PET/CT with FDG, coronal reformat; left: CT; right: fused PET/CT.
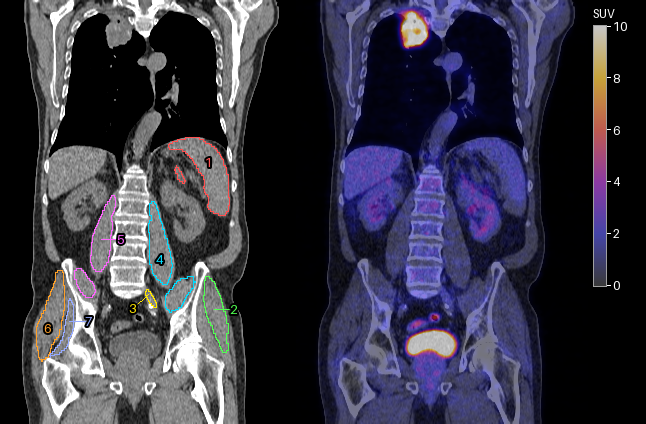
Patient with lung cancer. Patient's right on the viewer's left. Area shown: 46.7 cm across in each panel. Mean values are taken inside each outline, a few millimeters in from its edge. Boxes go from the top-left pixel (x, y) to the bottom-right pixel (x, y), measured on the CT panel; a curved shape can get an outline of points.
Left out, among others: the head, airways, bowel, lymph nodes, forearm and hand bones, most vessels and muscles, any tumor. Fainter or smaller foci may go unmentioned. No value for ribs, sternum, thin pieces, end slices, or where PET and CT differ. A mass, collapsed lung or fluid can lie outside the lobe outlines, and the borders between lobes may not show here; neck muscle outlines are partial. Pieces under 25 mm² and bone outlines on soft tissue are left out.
The plane lies in the back part of the trunk.
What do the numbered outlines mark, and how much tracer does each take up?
1: spleen, SUVmean about 1.7, below the liver
2: left gluteus medius, SUVmean about 0.8
3: left iliac vein
4: left iliopsoas, SUVmean about 1.0
5: right iliopsoas, SUVmean about 0.9
6: right gluteus medius, SUVmean about 0.7
7: right gluteus minimus, SUVmean about 0.7
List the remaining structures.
Left adrenal gland: (158, 158) to (165, 173)
Urinary bladder: (109, 332) to (160, 357); peak over SUV 10, where the scale ends
Left kidney: (161, 180) to (204, 241); SUVmean about 2.4, similar to the liver
Right kidney: (62, 180) to (106, 230); SUVmean about 2.0, similar to the liver
Liver: (48, 146) to (106, 198); SUVmean about 2.3
Left lower lobe: (151, 45) to (226, 149); SUVmean about 0.4, well below the liver
Right lower lobe: (50, 64) to (151, 168); SUVmean about 0.4, well below the liver
Left upper lobe: (149, 11) to (215, 87); SUVmean about 0.3, well below the liver
Right upper lobe: (68, 15) to (144, 93); SUVmean about 0.4, well below the liver
Stomach: (165, 152) to (167, 155)
Aorta: (133, 111) to (161, 155) and (149, 53) to (165, 70); SUVmean about 1.5, below the liver
Portal and splenic vein: (189, 173) to (193, 177)
Pulmonary artery: (172, 83) to (178, 97)
Left gluteus minimus: outline (198, 300) (201, 300) (203, 304) (207, 329) (218, 349) (218, 354) (213, 354) (206, 341) (200, 337) (196, 317) (194, 316); SUVmean about 0.8
Left ilium and acetabulum: outline (198, 261) (201, 261) (207, 268) (200, 285) (197, 301) (195, 302) (195, 312) (193, 313) (195, 331) (200, 338) (199, 344) (198, 346) (187, 346) (178, 354) (176, 352) (173, 354) (170, 359) (172, 362) (174, 360) (177, 368) (179, 366) (178, 369) (174, 370) (170, 367) (163, 372) (163, 362) (165, 361) (166, 347) (168, 346) (170, 335) (171, 315) (182, 307) (191, 294) (196, 282) (194, 266); SUVmean about 0.9
Left inferior pubic (ischiopubic) ramus: (144, 381) to (154, 395); SUVmean about 0.9
Right ilium and acetabulum: outline (64, 259) (71, 259) (73, 284) (77, 292) (91, 304) (94, 311) (92, 335) (100, 358) (103, 376) (84, 372) (81, 358) (69, 350) (69, 340) (76, 324) (76, 300) (69, 288) (62, 267); SUVmean about 0.8
Right inferior pubic (ischiopubic) ramus: (110, 381) to (122, 393); SUVmean about 1.1
Sacrum: (114, 289) to (140, 297); SUVmean about 2.1
Left femur: (176, 343) to (223, 423); SUVmean about 0.6
Right femur: (42, 351) to (85, 417); SUVmean about 0.5
Left humerus: (240, 0) to (261, 12); SUVmean about 0.7
Left scapula: outline (216, 0) (239, 0) (239, 5) (248, 13) (240, 39) (239, 59) (236, 69) (238, 85) (231, 106) (229, 99) (232, 91) (233, 67) (232, 24) (226, 11) (217, 5); SUVmean about 0.9
Right scapula: outline (67, 0) (73, 0) (72, 8) (59, 19) (54, 28) (54, 91) (58, 101) (58, 106) (55, 106) (51, 95) (53, 41) (50, 13) (52, 9) (64, 6) and (34, 0) to (38, 1); SUVmean about 1.0
Vertebrae (parts of 10 levels): (151, 0) to (162, 1) and (119, 0) to (168, 18) and (135, 19) to (152, 33) and (141, 34) to (148, 37) and (127, 165) to (142, 172) and (119, 174) to (148, 196) and (115, 199) to (148, 217) and (113, 221) to (146, 239) and (111, 242) to (145, 262) and (110, 266) to (144, 286); SUVmean about 2.1
Right ribs: (113, 0) to (130, 5) and (84, 9) to (96, 16) and (129, 19) to (132, 23) and (71, 21) to (79, 31) and (67, 38) to (73, 46) and (65, 53) to (71, 61) and (64, 68) to (70, 78) and (62, 84) to (67, 97) and (60, 105) to (64, 119) and (51, 129) to (56, 143) and (45, 159) to (47, 172) and (43, 195) to (47, 203)
Left ribs: (168, 2) to (182, 10) and (198, 17) to (209, 25) and (154, 19) to (156, 23) and (210, 30) to (219, 38) and (215, 45) to (221, 53) and (216, 58) to (221, 68) and (216, 75) to (221, 85) and (217, 94) to (222, 108) and (220, 118) to (225, 132) and (227, 146) to (230, 160) and (232, 180) to (235, 190)
On PET there is increased uptake at (173, 206) to (176, 209) and (185, 227) to (189, 230), in or next to the left kidney (highest among them: peak SUV 4.6 in this picture).
Increased uptake in the right lung field, in or next to the right upper lobe covers (102, 9) to (133, 48) (peak over SUV 10, where the scale ends).
There is also increased uptake at (135, 315) to (142, 320) and (116, 321) to (124, 325) (brightest of these: peak SUV 6.1 in this picture).